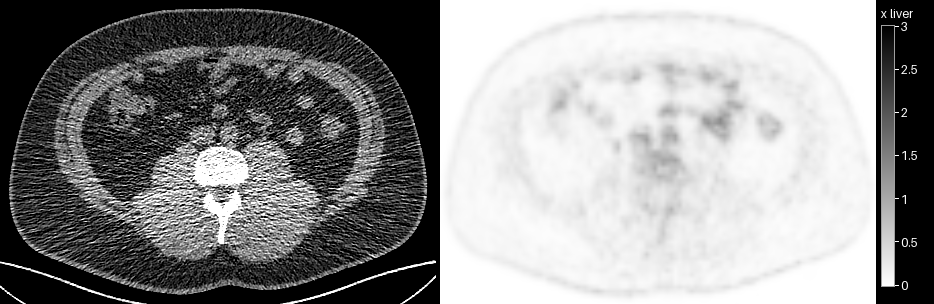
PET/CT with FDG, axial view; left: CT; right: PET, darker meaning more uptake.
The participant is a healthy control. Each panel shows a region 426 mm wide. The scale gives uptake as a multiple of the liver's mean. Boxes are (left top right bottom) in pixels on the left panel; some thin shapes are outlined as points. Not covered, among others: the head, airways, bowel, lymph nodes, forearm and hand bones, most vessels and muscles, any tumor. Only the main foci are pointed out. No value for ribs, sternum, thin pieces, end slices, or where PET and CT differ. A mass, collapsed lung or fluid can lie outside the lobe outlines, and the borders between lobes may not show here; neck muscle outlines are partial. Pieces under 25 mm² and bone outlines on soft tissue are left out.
The slice passes through the abdomen.
| Structure | Location | Uptake |
|---|---|---|
| aorta | (219 125 238 140) | mean uptake 0.9 times the liver's |
| inferior vena cava | (190 126 215 144) | mean uptake 0.7 times the liver's |
| left deep back muscles | (231 202 304 258) | mean uptake 0.2 times the liver's |
| right deep back muscles | (145 207 216 255) | mean uptake 0.2 times the liver's |
| left psoas | (245 141 287 191) | mean uptake 0.2 times the liver's |
| right psoas | (154 146 196 197) | mean uptake 0.2 times the liver's |
| vertebrae (parts of two levels) | (195 147 247 185) and (232 192 239 203) and (205 195 211 206) and outline 232,199 236,209 227,216 224,242 220,243 218,242 220,218 208,208 209,202 217,202 222,209 226,202 | mean uptake 0.8 times the liver's |